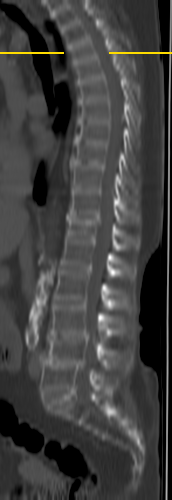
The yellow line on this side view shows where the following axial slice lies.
The line runs through the body of T4.
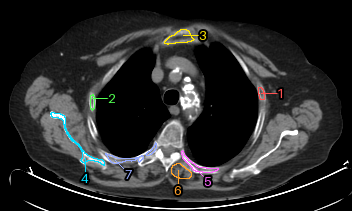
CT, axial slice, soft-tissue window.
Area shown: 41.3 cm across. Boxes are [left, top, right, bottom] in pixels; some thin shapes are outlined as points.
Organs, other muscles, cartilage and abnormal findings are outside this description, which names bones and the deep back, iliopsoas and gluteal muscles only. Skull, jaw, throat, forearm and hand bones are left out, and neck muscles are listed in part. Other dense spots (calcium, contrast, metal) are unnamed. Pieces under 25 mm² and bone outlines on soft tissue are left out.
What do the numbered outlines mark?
1: left 3rd rib
2: right 3rd rib
3: sternum
4: right scapula
5: left 5th rib
6: left deep back muscles
7: right 5th rib
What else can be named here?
T4 vertebra: [158, 122, 182, 147] and [158, 156, 179, 169]
Part of T5: [139, 150, 162, 165] and [171, 153, 178, 156]
Left 2nd rib: [233, 52, 248, 75]
Left 4th rib: [253, 113, 263, 143]
Right 2nd rib: [103, 67, 117, 83]
Right 4th rib: [88, 118, 96, 139]
Left scapula: outline 286,130 295,130 297,132 295,134 285,134 281,138 277,147 258,162 258,172 242,170 232,174 233,170 252,164 273,149 277,145 282,132
Right deep back muscles: [138, 161, 162, 177]